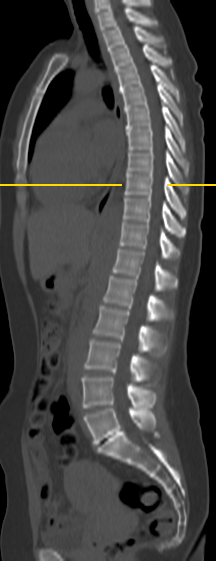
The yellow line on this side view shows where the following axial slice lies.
The line crosses the T9 vertebral body.
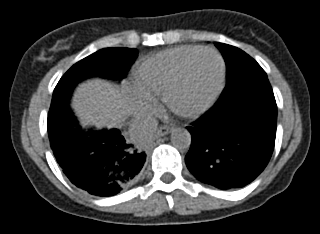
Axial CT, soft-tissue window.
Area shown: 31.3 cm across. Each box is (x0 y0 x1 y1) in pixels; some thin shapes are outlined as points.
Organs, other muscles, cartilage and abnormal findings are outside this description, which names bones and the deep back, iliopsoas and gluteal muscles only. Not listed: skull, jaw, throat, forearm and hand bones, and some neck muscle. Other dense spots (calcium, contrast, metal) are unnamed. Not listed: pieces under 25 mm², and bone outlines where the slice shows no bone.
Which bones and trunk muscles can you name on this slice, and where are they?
| Structure | Location |
|---|---|
| part of T8 | (167 194 172 206) |
| T9 vertebra | (140 145 196 198) |
| left 5th rib | (219 34 236 44) |
| left 6th rib | (256 56 269 72) |
| left 7th rib | (273 88 281 109) |
| left 8th rib | (274 125 281 158) |
| left 9th rib | outline 191,182 210,190 227,193 243,190 256,182 256,184 244,197 230,200 199,191 |
| right 5th rib | (74 45 95 61) |
| right 6th rib | (48 73 61 92) |
| right 7th rib | (40 111 46 136) |
| right 8th rib | (47 153 72 190) |
| right 9th rib | (96 186 142 204) |
| sternum | (143 34 162 44) |
| left deep back muscles | (173 191 213 212) |
| right deep back muscles | (127 193 166 212) |